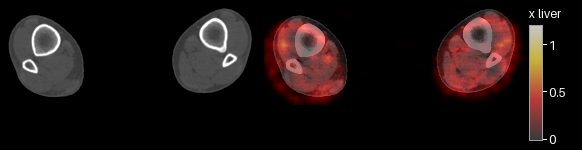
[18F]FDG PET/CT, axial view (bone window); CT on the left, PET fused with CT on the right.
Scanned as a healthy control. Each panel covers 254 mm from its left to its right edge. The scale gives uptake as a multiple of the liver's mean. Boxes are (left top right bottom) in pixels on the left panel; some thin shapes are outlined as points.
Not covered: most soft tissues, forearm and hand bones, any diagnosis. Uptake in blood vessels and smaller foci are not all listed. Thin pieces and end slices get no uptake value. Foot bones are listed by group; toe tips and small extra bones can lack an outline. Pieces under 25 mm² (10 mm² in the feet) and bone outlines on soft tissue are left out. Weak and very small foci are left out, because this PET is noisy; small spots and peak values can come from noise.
Lower legs.
[{"structure": "left fibula", "location": "(222 52 236 67)"}, {"structure": "right fibula", "location": "(22 58 38 73)"}, {"structure": "left tibia", "location": "(199 17 228 53)", "uptake": "mean uptake 0.1 times the liver's"}, {"structure": "right tibia", "location": "(31 23 60 56)", "uptake": "mean uptake 0.2 times the liver's"}]